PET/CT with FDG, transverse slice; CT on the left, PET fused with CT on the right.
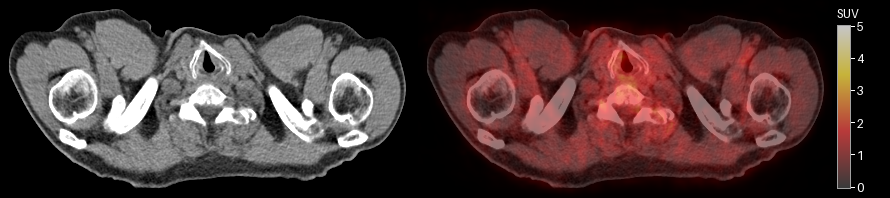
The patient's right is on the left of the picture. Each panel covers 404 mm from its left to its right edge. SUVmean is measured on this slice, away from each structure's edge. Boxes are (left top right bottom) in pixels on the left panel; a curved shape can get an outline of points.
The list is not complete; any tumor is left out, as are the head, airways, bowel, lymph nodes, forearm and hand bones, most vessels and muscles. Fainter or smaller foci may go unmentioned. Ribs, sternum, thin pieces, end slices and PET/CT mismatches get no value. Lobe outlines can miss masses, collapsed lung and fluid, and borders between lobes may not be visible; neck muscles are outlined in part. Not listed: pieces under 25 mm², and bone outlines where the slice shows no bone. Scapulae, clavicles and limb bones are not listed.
The slice passes through the lower neck.
Anatomy and uptake:
- Left deep back muscles (part): (219 125 247 154); SUVmean 1.3
- Right deep back muscles (part): (173 125 205 154); SUVmean 1.1
- Vertebrae (parts of two levels): outline 202,86 213,86 225,95 218,104 194,102 191,105 204,125 190,117 180,116 182,106 171,104 172,100 188,103 189,97 and (220 108 248 124) and (216 115 225 121) and (171 115 175 121); SUVmean 1.9
- Left rib: (245 109 255 118)